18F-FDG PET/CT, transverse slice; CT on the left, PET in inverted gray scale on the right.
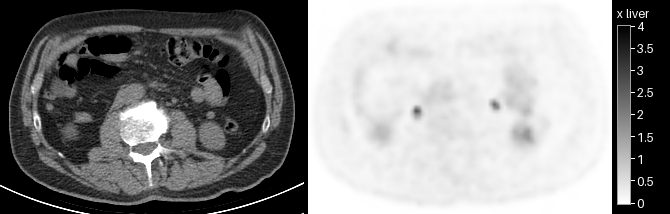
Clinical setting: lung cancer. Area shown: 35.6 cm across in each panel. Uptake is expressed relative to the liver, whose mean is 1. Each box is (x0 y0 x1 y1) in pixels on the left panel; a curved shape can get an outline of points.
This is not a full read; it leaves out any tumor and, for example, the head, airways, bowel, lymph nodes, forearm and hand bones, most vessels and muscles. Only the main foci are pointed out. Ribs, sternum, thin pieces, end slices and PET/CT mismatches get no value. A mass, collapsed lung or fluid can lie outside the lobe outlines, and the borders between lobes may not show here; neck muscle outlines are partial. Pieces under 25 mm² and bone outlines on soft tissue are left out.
The slice passes through the abdomen.
Left kidney (199 121 225 149): mean uptake 1.1 times the liver's. Right kidney at (64 125 76 137). The aorta is at (128 83 144 101), mean uptake 0.7 times the liver's. The inferior vena cava is at (114 88 130 105). The left deep back muscles are at (156 156 217 189), mean uptake 0.2 times the liver's. Right deep back muscles (85 164 146 192): mean uptake 0.3 times the liver's. Left psoas (171 112 193 146): mean uptake 0.3 times the liver's. The right psoas is at (101 115 120 155), mean uptake 0.3 times the liver's. Vertebra, (122 110 164 145) and outline 159,146 168,151 160,153 151,160 149,180 145,164 141,161 134,161 130,154 136,153 148,156, mean uptake 0.5 times the liver's. The right rib is at (34 115 40 130). The left rib is at (263 117 269 131).
Further areas of uptake in the abdomen or pelvis: (107 109 111 113); peak uptake 2.6 times the liver's mean.